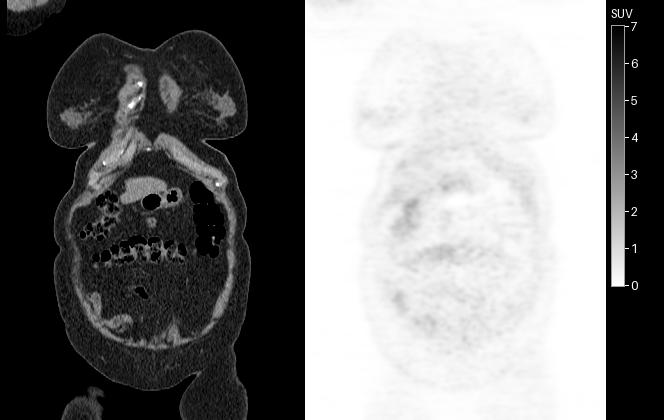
PET/CT with FDG, coronal view; CT on the left, PET in inverted gray scale on the right.
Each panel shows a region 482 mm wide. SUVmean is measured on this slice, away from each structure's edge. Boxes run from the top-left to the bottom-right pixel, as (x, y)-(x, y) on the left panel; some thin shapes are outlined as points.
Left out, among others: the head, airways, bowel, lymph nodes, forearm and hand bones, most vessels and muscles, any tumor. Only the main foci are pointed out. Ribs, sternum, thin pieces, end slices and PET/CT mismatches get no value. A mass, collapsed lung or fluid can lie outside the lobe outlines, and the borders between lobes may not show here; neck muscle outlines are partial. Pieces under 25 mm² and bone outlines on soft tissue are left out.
The plane lies in the front part of the trunk.
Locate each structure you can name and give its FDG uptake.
[{"structure": "liver", "location": "(120, 176)-(166, 203)"}, {"structure": "stomach", "location": "(140, 187)-(181, 209)", "uptake": "SUVmean 0.1"}]